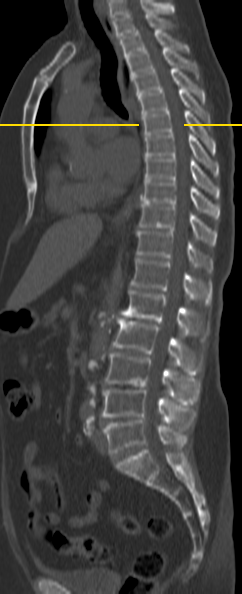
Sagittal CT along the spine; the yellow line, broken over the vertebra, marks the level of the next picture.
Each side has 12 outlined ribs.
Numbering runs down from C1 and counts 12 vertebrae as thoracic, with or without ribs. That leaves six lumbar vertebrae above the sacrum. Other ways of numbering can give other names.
The slice is at T7.
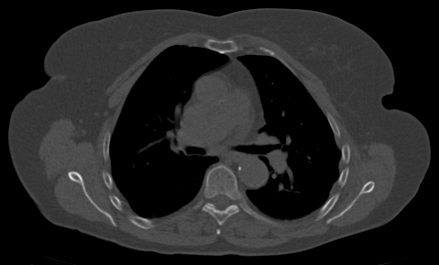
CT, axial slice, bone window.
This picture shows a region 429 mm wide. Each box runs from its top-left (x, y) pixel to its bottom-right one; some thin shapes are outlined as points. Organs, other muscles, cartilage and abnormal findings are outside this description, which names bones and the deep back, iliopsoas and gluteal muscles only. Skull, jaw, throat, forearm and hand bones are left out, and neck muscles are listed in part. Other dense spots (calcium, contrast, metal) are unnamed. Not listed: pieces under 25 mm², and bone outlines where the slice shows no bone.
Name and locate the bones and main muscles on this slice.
T7 at (204, 166) to (239, 199) and (203, 204) to (239, 223). Left rib 4: (327, 113) to (339, 137). Left rib 5: (343, 146) to (349, 163). The left rib 6 is at (338, 169) to (348, 186). Left rib 7: (315, 195) to (337, 220). Left rib 8 at (240, 196) to (271, 222). The right rib 4 is at (103, 133) to (109, 159). Right rib 5 at (103, 172) to (111, 188). Right rib 6: (110, 197) to (122, 209). Right rib 7 at (130, 217) to (153, 228). Sternum at (206, 39) to (236, 53). The left scapula is at (328, 181) to (374, 221). The right scapula is at outline (70, 171) (76, 171) (80, 174) (88, 195) (112, 217) (114, 223) (88, 199) (81, 185) (69, 178) (68, 173). Left paraspinal muscles at (226, 215) to (263, 239). Right paraspinal muscles at (180, 215) to (214, 236).